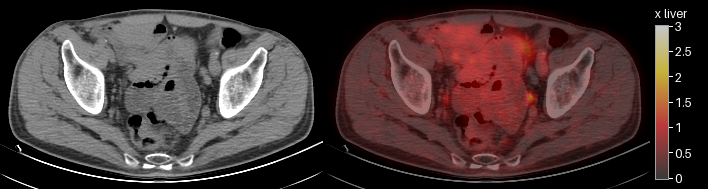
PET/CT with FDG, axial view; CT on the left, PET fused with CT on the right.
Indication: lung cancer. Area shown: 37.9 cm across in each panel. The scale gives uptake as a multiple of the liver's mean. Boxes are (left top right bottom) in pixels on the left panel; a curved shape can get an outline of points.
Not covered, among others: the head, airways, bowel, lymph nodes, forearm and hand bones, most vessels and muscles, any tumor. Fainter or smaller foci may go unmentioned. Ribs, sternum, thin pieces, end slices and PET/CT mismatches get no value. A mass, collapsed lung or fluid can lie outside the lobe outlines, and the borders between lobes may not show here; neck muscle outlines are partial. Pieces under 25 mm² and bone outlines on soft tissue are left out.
Pelvic level.
On this slice:
Left external iliac artery: (211 50 218 58)
Right external iliac artery: (99 39 109 48)
Left external iliac vein: (208 57 219 75)
Right external iliac vein: (107 49 115 62)
Left gluteus maximus: outline 278,117 289,117 293,120 291,129 282,136 207,163 198,162 198,158 208,148 241,130; about 0.3 x liver
Right gluteus maximus: outline 25,107 55,118 112,146 121,155 122,162 113,163 37,136 25,123; about 0.3 x liver
Left gluteus medius: (242 52 304 124); about 0.3 x liver
Right gluteus medius: (20 48 59 114); about 0.3 x liver
Left gluteus minimus: outline 277,50 282,53 280,78 258,104 245,110 262,87 271,56; about 0.3 x liver
Right gluteus minimus: outline 47,43 52,43 55,47 59,77 75,100 76,106 61,97 44,76 42,61; about 0.3 x liver
Left iliopsoas muscle: (221 34 271 69); about 0.3 x liver
Right iliopsoas muscle: (58 29 106 68); about 0.4 x liver
Left iliac bone: (219 48 266 117); about 0.3 x liver
Right iliac bone: (61 40 103 113); about 0.4 x liver
Sacrum: (143 153 192 169) and (125 154 137 164); about 0.2 x liver